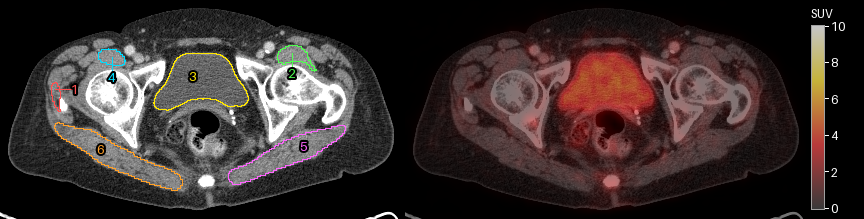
18F-FDG PET/CT, axial slice; left: CT; right: fused PET/CT.
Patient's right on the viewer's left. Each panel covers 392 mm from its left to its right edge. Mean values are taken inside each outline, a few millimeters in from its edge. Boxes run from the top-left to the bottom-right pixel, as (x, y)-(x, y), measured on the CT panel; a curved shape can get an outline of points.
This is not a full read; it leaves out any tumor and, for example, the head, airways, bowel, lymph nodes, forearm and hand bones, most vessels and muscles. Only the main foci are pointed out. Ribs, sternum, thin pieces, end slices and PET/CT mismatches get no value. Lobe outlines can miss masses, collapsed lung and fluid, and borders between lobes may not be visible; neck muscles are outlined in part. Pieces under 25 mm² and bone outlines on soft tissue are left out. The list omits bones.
The slice passes through the pelvis.
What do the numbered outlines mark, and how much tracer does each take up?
1: right gluteus medius
2: left iliopsoas muscle, mean SUV 0.7
3: bladder, SUV up to 5.1 here
4: right iliopsoas muscle, mean SUV 0.8
5: left gluteus maximus, mean SUV 0.6
6: right gluteus maximus, mean SUV 0.6
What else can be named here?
Left femoral artery: (265, 42)-(274, 51)
Right femoral artery: (125, 45)-(134, 55)
Left femoral vein: (255, 49)-(264, 58)
Right femoral vein: (134, 52)-(144, 62)